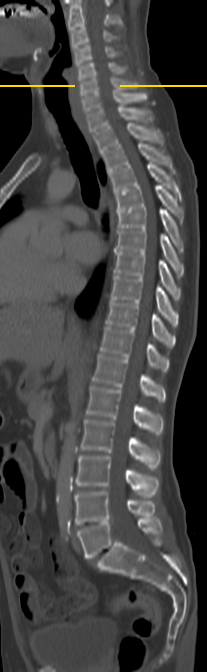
The yellow line on this side view shows where the following axial slice lies.
The line runs through the body of C6.
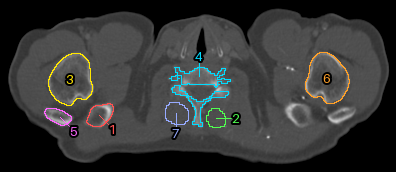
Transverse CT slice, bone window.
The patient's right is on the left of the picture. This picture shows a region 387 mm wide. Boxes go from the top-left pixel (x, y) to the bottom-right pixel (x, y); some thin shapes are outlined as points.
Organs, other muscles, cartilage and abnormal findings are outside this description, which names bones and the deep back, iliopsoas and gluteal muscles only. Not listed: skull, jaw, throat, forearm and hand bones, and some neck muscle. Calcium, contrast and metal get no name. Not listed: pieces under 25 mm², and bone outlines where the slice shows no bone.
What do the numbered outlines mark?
1: right clavicle
2: left deep back muscles (part)
3: right humerus
4: C6 vertebra
5: right scapula
6: left humerus
7: right deep back muscles (part)
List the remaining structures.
Part of C7: (215, 87) to (228, 90)
Left clavicle: (284, 102) to (311, 126)
Left scapula: (328, 106) to (354, 123)